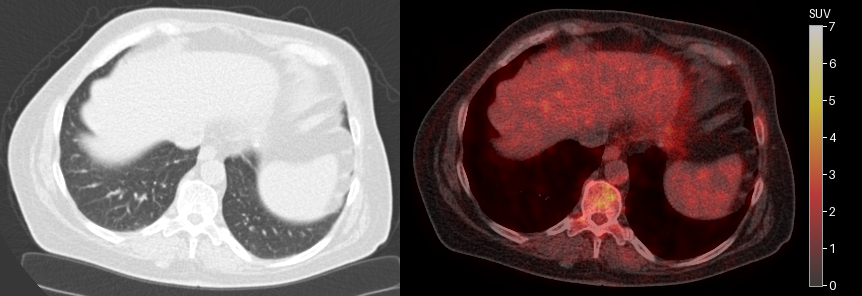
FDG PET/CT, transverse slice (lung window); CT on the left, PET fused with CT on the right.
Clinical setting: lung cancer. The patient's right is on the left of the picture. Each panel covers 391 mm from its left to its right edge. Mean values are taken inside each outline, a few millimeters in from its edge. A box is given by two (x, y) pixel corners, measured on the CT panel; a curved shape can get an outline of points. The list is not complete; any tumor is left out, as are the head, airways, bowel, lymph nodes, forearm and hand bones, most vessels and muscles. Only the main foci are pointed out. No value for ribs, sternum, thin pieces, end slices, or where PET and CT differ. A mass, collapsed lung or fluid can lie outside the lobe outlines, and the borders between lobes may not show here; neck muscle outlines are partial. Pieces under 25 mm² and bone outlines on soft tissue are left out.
Level of the lung bases and upper abdomen.
The liver is at (86, 52)-(277, 154), SUVmean 1.9. Left lower lobe, (223, 150)-(346, 259), SUVmean 0.5. Right lower lobe (60, 83)-(197, 231): SUVmean 0.5. Right middle lobe: outline (127, 47) (132, 47) (131, 51) (120, 58) (109, 75) (98, 78) (92, 83) (83, 82) (90, 73) (102, 67). The left upper lobe is at (340, 104)-(349, 129). The spleen is at (261, 155)-(336, 217), SUVmean 1.7. Aorta (201, 159)-(225, 185): SUVmean 1.5. Inferior vena cava, (170, 124)-(203, 148), SUVmean 0.8. The left deep back muscles are at (197, 238)-(237, 269), SUVmean 1.1. Right deep back muscles, (133, 235)-(186, 260), SUVmean 0.9. Vertebrae (parts of two levels), (163, 181)-(222, 245) and (190, 238)-(197, 254), SUVmean 2.8. Right ribs: (95, 60)-(102, 66) and (53, 106)-(63, 134) and (53, 163)-(66, 195) and (143, 218)-(168, 234) and (87, 223)-(123, 242). The left ribs are at (350, 119)-(359, 145) and (347, 179)-(357, 205) and (221, 229)-(249, 259) and outline (327, 238) (329, 238) (328, 242) (306, 259) (289, 265) (267, 266) (283, 263) (293, 256) (306, 252).